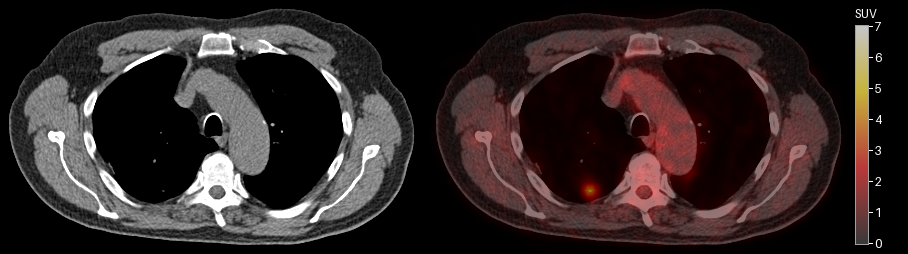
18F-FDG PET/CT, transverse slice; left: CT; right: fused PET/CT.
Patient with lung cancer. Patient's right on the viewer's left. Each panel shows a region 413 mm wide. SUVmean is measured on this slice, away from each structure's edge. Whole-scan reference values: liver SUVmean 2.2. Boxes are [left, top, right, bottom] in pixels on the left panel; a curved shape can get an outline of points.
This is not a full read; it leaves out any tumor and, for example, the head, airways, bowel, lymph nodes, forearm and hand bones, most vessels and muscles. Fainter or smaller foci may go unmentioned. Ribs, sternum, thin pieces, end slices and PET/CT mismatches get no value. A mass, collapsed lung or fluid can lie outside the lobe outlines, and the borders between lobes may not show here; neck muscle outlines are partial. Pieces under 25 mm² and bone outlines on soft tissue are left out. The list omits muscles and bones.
Chest.
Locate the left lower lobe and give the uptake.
At [245, 175, 308, 206]; SUVmean 0.5, well below the liver.
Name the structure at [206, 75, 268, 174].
Aorta, SUVmean 1.4, below the liver.
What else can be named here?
Right upper lobe: [94, 56, 216, 201]; SUVmean 0.3, well below the liver
Left upper lobe: [240, 53, 342, 187]; SUVmean 0.3, well below the liver
There is a focus of increased uptake in the right lung field (peak SUV 4.3 in this picture), at [158, 186, 167, 195].